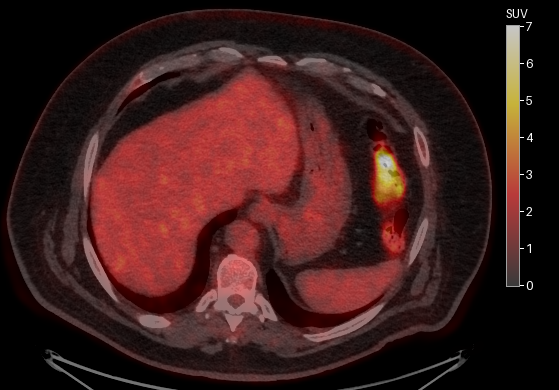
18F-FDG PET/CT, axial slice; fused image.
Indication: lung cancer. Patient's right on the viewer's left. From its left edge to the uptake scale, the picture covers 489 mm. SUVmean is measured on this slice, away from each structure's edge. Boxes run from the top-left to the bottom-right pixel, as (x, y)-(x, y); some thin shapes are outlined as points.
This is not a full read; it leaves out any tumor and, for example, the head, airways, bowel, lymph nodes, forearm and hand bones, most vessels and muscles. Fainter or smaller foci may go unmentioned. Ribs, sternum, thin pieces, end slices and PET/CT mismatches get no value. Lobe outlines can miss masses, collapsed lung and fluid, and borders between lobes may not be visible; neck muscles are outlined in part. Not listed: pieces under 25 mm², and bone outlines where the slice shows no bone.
Level of the lung bases and upper abdomen.
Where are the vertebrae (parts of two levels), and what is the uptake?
At (215, 256)-(256, 312) and (222, 311)-(243, 329); SUVmean 1.7.
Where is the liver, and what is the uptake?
At (92, 70)-(299, 293); SUVmean 2.2.
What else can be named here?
Sternum: (260, 56)-(282, 64)
Right ribs: (131, 73)-(147, 87) and (84, 137)-(96, 200) and outline (85, 242) (94, 253) (118, 302) (106, 291) (95, 275) (86, 255) and (196, 290)-(216, 311) and (141, 317)-(169, 327)
Stomach: (271, 97)-(351, 264) and (269, 77)-(288, 87); SUVmean 1.5
Inferior vena cava: (214, 193)-(242, 210); SUVmean 2.0
Spleen: (295, 259)-(399, 312); SUVmean 1.8
Left ribs: (415, 128)-(428, 168) and (408, 223)-(425, 265) and (256, 295)-(276, 319) and outline (377, 308) (370, 319) (341, 335) (320, 341) (303, 336) (327, 332)
Left deep back muscles: (239, 319)-(294, 350); SUVmean 0.6
Aorta: (224, 220)-(259, 252); SUVmean 1.7
Right middle lobe: (123, 74)-(173, 104)
Right lower lobe: outline (231, 210) (233, 218) (211, 233) (207, 278) (200, 292) (185, 306) (173, 312) (143, 309) (124, 296) (107, 275) (106, 271) (127, 290) (141, 296) (160, 297) (179, 290) (194, 270) (201, 231) (215, 217) and (87, 223)-(93, 242); SUVmean 0.8
Left lower lobe: outline (271, 270) (288, 298) (297, 307) (311, 313) (348, 313) (377, 299) (367, 309) (331, 326) (295, 326) (272, 306) (266, 279); SUVmean 0.6
Right deep back muscles: (169, 316)-(227, 344); SUVmean 0.6
Focal uptake in the lower chest or upper abdomen, left of the midline, at (376, 150)-(402, 194): peak above SUV 7, the top of the scale.